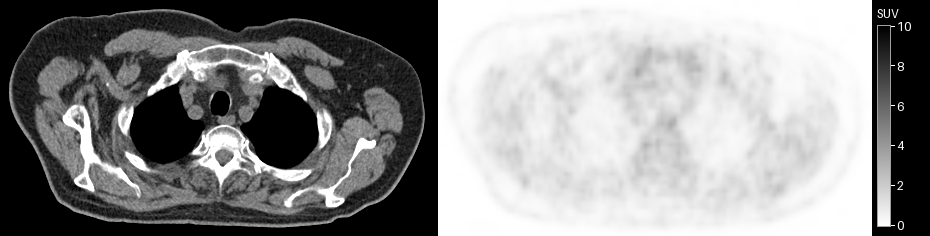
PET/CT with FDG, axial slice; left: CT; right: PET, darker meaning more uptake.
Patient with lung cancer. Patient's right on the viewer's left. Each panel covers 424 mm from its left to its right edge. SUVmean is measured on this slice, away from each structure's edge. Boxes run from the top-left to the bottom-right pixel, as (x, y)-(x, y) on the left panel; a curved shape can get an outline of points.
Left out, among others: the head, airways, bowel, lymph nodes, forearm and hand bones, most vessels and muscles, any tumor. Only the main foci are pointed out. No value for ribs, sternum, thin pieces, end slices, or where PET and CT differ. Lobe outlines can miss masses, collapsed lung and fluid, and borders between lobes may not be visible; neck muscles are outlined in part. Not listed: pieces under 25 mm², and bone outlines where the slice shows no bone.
The slice passes through the thoracic inlet.
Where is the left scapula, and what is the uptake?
Outline (361, 138) (374, 140) (375, 144) (357, 153) (349, 173) (335, 188) (336, 194) (343, 198) (341, 203) (327, 205) (325, 196) (314, 189) (304, 191) (286, 203) (285, 198) (298, 190) (315, 185) (327, 188) (336, 183) (347, 172); SUVmean 1.4.
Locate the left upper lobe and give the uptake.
At (243, 88)-(317, 167); SUVmean 0.5.
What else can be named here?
Sternum: (191, 45)-(265, 70)
Right ribs: outline (180, 52) (185, 52) (185, 56) (177, 65) (179, 79) (174, 84) (166, 85) (147, 95) (149, 89) (175, 65) and (118, 109)-(132, 133) and (192, 137)-(205, 154) and (126, 152)-(149, 170)
Right deep back muscles: (180, 168)-(215, 195); SUVmean 1.4
Right clavicle: (190, 65)-(206, 80)
Left ribs: (278, 67)-(306, 99) and (318, 114)-(331, 147) and outline (246, 143) (258, 159) (273, 168) (309, 171) (299, 179) (283, 179) (266, 170) (260, 170) (243, 154)
Left deep back muscles: (226, 171)-(259, 196); SUVmean 1.4
Left clavicle: (249, 71)-(265, 82)
Right upper lobe: (132, 86)-(202, 161); SUVmean 0.6
Vertebrae (parts of two levels): (207, 125)-(243, 147) and outline (212, 148) (215, 148) (215, 161) (223, 168) (237, 151) (255, 166) (257, 173) (250, 175) (242, 168) (232, 168) (220, 182) (208, 165) (190, 167) (193, 160) (205, 156); SUVmean 2.0
Right scapula: outline (74, 104) (81, 104) (87, 110) (92, 144) (100, 161) (120, 168) (138, 186) (139, 197) (123, 179) (107, 174) (94, 162) (88, 168) (93, 189) (75, 182) (83, 167) (79, 151) (81, 138) (75, 128) (63, 121) (64, 114); SUVmean 1.4